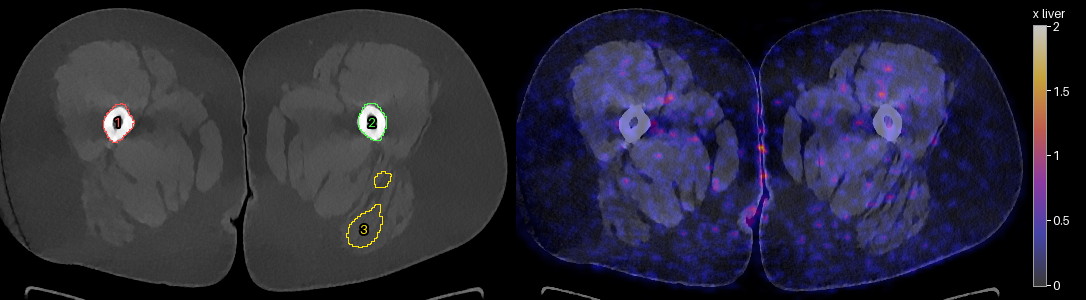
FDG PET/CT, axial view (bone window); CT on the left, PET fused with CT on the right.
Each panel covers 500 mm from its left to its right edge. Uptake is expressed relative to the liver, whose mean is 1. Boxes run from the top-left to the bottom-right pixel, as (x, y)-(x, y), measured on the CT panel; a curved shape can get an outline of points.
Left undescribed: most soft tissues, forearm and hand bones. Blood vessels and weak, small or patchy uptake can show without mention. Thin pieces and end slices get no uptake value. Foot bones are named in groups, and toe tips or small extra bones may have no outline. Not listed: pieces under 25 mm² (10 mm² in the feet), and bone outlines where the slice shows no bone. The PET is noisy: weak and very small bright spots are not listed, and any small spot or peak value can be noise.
Thigh level.
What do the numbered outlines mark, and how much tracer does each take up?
1: right femur, about 0.2 x liver
2: left femur, about 0.3 x liver
3: left gluteus maximus, about 0.2 x liver